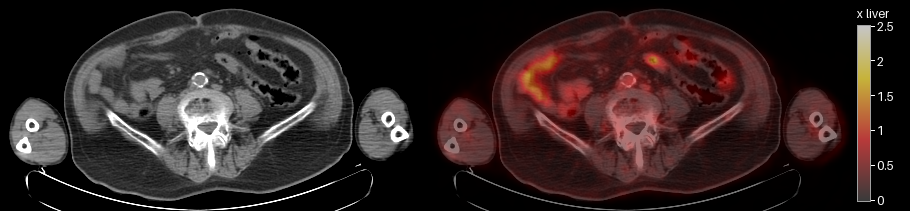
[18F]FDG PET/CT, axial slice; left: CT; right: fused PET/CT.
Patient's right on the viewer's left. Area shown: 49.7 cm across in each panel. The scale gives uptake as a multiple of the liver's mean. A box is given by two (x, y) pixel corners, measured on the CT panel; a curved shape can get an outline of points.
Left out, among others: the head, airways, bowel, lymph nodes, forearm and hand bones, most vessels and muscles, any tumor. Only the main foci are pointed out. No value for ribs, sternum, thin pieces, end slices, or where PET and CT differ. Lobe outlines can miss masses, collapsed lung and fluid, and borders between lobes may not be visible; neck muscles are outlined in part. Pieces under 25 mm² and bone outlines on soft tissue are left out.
Level of the iliac crests.
Structures:
Aorta: (192, 73)-(206, 86)
Left paraspinal muscles: (218, 138)-(258, 176); about 0.2 x liver
Right paraspinal muscles: (162, 146)-(206, 179); about 0.3 x liver
Right gluteus medius: (122, 133)-(137, 143)
Left psoas muscle: (234, 90)-(259, 120); about 0.2 x liver
Right psoas muscle: (156, 96)-(177, 129); about 0.3 x liver
Left iliac bone: outline (311, 102) (314, 103) (312, 110) (302, 119) (265, 141) (260, 139) (265, 132)
Right iliac bone: outline (107, 111) (154, 141) (161, 147) (161, 151) (154, 153) (114, 125)
Vertebrae (parts of two levels): outline (221, 111) (232, 125) (246, 130) (233, 128) (227, 141) (219, 134) (213, 136) (210, 143) (214, 164) (211, 166) (208, 161) (209, 142) (204, 136) (201, 135) (192, 146) (185, 136) (173, 139) (186, 129) (186, 119) (194, 116) (201, 118) and (213, 135)-(224, 146) and (197, 136)-(206, 149); about 0.4 x liver